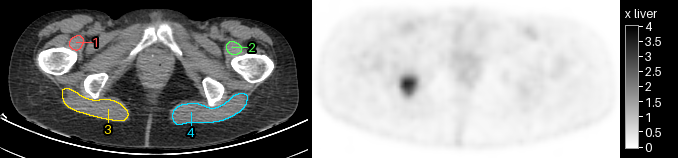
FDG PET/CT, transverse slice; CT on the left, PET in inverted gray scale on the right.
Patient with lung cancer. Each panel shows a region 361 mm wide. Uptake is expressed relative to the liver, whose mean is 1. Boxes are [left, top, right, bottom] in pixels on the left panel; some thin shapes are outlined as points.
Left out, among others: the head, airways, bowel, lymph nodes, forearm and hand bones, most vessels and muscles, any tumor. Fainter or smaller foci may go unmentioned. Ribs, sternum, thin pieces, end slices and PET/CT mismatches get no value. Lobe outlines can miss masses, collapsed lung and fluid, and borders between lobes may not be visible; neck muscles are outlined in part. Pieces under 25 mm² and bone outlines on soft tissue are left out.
The slice passes through the pelvis.
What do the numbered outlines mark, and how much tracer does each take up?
1: right iliopsoas
2: left iliopsoas
3: right gluteus maximus, mean uptake 0.3 times the liver's
4: left gluteus maximus, mean uptake 0.3 times the liver's
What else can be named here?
Left ischium: [203, 78, 223, 105]; mean uptake 0.6 times the liver's
Left pubic bone: [157, 23, 181, 56]; mean uptake 0.6 times the liver's
Right ischium: [84, 73, 107, 98]; no mean, as the focus overlaps it
Right pubic bone: outline 148,27 154,28 155,40 129,57
Left femur: [231, 53, 273, 82]; mean uptake 0.4 times the liver's
Right femur: [38, 47, 76, 75]; mean uptake 0.5 times the liver's
There is a focus of increased uptake in the right ischium (peak uptake 3.4 times the liver's mean), at [89, 77, 103, 93].